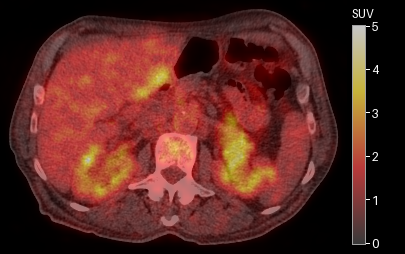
18F-FDG PET/CT, axial view; fused image.
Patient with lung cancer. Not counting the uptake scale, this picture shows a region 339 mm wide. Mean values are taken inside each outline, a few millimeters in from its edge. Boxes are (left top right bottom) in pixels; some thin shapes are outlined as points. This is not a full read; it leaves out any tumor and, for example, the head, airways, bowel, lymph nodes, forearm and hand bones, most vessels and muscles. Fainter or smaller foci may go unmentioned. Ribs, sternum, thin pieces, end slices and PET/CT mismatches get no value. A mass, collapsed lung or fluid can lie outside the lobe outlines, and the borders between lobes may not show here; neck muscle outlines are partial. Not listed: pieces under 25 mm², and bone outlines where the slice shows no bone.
Abdominal level.
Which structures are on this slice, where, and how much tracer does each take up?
Anatomy and uptake:
Left kidney: (212 151 262 196); SUVmean 2.9
Right kidney: (71 147 122 201) and (120 159 130 172); SUVmean 2.5
Liver: (37 34 185 192); SUVmean 1.8
Pancreas: (174 77 215 98); SUVmean 1.3
Spleen: (260 111 308 204); SUVmean 1.3
Stomach: (168 39 222 82); SUVmean 0.4
Aorta: (172 107 196 130); SUVmean 1.9
Inferior vena cava: (140 105 167 127); SUVmean 1.4
Portal and splenic vein: (208 105 216 115)
Left deep back muscles: (179 197 244 232); SUVmean 0.8
Right deep back muscles: (99 193 164 230); SUVmean 0.7
Left psoas: (199 148 210 179)
Right psoas: (136 147 150 173); SUVmean 1.0
Vertebrae (parts of two levels): (129 133 212 201) and (156 188 162 199) and (180 190 186 203) and (163 216 176 224); SUVmean 2.1
Right ribs: (34 83 42 102) and (31 111 36 130) and (34 159 45 178) and (71 204 87 210)
Left ribs: (300 93 307 101) and (306 111 315 132) and (303 160 313 183) and (262 207 279 213)
Increased uptake in or close to the right kidney lies at (85 157 90 162); peak above SUV 5, the top of the scale.